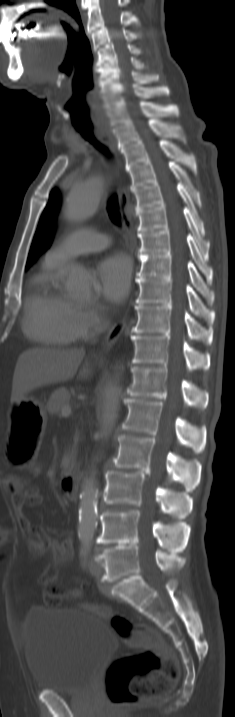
CT, curved sagittal reformat along the spine, bone window.
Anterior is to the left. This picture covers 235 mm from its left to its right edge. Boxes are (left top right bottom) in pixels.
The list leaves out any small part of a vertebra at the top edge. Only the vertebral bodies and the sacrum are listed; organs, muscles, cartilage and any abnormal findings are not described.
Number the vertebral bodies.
Vertebral levels from the top down:
- C2: (87 0 104 32) (only partly shown)
- C3: (93 30 108 44)
- C4: (98 45 113 59)
- C5: (96 60 117 72)
- C6: (99 72 117 89)
- C7: (103 88 122 105)
- T1: (108 105 128 122)
- T2: (115 123 136 144)
- T3: (123 143 146 164)
- T4: (130 164 155 185)
- T5: (135 186 161 207)
- T6: (139 207 166 230)
- T7: (141 231 169 251)
- T8: (139 255 170 277)
- T9: (139 281 170 302)
- T10: (137 306 170 332)
- T11: (134 336 169 362)
- T12: (129 369 166 398)
- L1: (125 402 161 431)
- L2: (115 435 153 470)
- L3: (104 471 143 503)
- L4: (98 510 138 542)
- L5: (100 546 138 580)
- Sacrum and coccyx: (111 570 208 707)